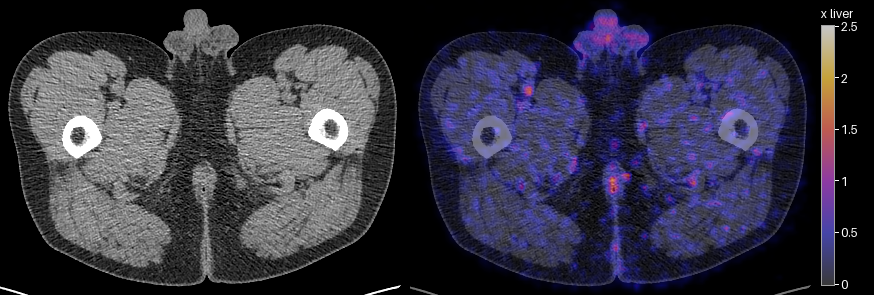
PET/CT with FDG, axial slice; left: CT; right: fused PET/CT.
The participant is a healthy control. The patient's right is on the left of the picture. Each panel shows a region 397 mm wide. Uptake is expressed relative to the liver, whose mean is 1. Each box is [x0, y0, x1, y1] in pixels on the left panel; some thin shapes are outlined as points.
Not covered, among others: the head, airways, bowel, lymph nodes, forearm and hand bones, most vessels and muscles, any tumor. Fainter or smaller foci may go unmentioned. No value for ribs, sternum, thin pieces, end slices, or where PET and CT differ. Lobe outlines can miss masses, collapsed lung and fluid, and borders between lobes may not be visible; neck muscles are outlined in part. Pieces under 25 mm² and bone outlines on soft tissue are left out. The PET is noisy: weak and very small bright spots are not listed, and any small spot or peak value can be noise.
Upper thighs.
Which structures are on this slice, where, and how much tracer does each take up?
The left gluteus maximus is at [244, 167, 357, 253], mean uptake 0.2 times the liver's. Right gluteus maximus, [52, 173, 165, 263], mean uptake 0.2 times the liver's. The left femur is at [308, 108, 348, 149], mean uptake 0.3 times the liver's. Right femur [62, 115, 101, 158]: mean uptake 0.2 times the liver's.